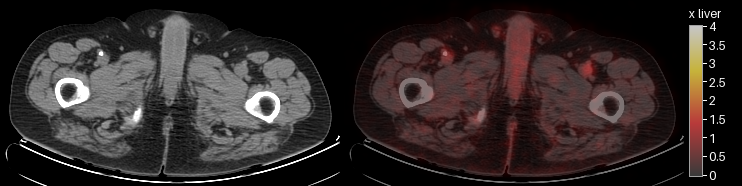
FDG PET/CT, axial view; CT on the left, PET fused with CT on the right.
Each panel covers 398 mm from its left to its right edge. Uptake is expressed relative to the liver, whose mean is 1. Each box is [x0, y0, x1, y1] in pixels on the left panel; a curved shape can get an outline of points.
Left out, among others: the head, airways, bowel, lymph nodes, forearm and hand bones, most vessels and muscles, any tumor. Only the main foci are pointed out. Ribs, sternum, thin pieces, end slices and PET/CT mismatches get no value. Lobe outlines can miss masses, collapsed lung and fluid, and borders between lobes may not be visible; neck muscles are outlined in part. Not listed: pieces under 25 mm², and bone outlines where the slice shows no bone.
Pelvic level.
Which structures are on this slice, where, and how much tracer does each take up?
Left gluteus maximus, [203, 131, 279, 161], mean uptake 0.3 times the liver's. The right gluteus maximus is at [55, 121, 128, 156], mean uptake 0.3 times the liver's. Right ischium: [130, 108, 141, 123]. Left femur [244, 91, 279, 121]: mean uptake 0.2 times the liver's. The right femur is at [55, 77, 89, 107], mean uptake 0.2 times the liver's.